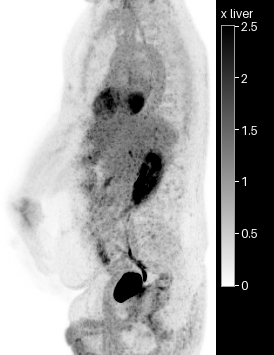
FDG PET maximum intensity projection (MIP), lateral view, front of the body on the left, from the shoulders to the upper thighs; darker means more uptake.
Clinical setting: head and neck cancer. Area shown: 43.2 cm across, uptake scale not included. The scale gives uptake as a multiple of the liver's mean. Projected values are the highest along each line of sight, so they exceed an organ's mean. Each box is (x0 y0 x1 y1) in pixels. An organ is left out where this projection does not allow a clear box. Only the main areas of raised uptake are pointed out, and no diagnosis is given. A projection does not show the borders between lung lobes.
Visible uptake, head to foot:
- Heart: (90 69 154 123); peak over 2.5 x liver, where the scale ends
- Liver: (80 108 179 193); projected value about 1.3 x the liver's mean
- Urinary bladder: (112 271 149 308); peak over 2.5 x liver, where the scale ends
- Kidney region: (128 144 168 207); peak over 2.5 x liver, where the scale ends
Further increased uptake at (136 263 147 281) (peak over 2.5 x liver, where the scale ends) lies outside the named organs, though on this projection it may overlap them.